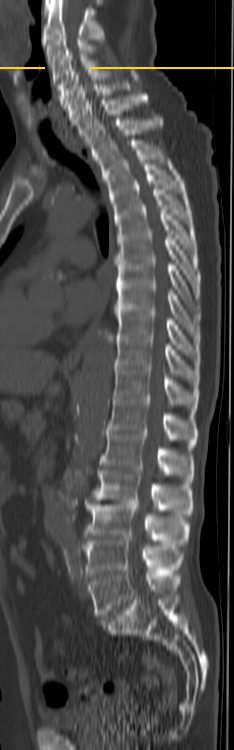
The yellow line on this side view shows where the following axial slice lies.
The slice is at C4.
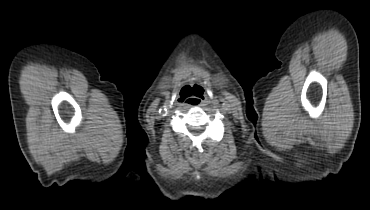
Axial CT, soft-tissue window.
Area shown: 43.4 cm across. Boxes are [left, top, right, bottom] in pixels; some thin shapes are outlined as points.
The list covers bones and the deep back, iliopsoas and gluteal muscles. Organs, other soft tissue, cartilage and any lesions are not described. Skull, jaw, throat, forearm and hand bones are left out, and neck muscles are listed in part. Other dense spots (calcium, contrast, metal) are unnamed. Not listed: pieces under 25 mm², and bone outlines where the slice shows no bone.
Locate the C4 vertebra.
Outline 193,107 208,115 208,120 202,124 186,122 183,125 194,137 210,129 217,112 222,116 220,123 212,130 218,139 207,134 200,141 202,151 193,145 186,133 176,131 172,124 176,111 185,114.
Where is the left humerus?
At [302, 72, 325, 116].
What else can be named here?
Part of C5: [213, 124, 222, 139]
Right humerus: [52, 92, 80, 131]